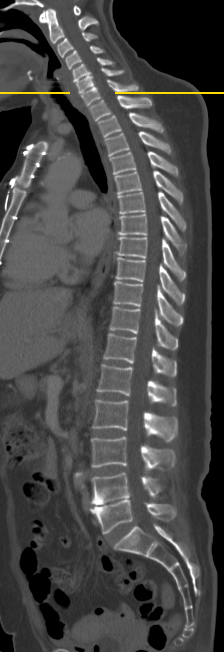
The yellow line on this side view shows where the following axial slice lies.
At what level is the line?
The line runs through the body of C7.
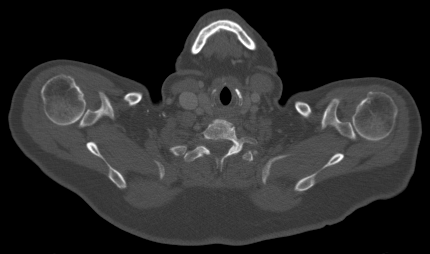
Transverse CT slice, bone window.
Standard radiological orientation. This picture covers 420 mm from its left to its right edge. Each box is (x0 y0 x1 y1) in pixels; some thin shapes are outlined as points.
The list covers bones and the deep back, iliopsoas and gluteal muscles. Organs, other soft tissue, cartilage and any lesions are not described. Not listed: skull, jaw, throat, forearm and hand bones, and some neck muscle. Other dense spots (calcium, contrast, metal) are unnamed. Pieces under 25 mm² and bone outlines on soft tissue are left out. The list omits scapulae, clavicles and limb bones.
Labeled structures:
- Part of C6: (215 119 231 124)
- C7 vertebra: outline 213,122 234,127 238,139 252,137 257,143 245,141 238,152 224,156 235,144 228,138 205,138 202,133
- Part of T1: (184 145 209 161) and (242 151 252 161)
- Right 1st rib: (169 145 187 155)
- Left deep back muscles: (224 157 251 184)
- Right deep back muscles: (182 159 211 183)